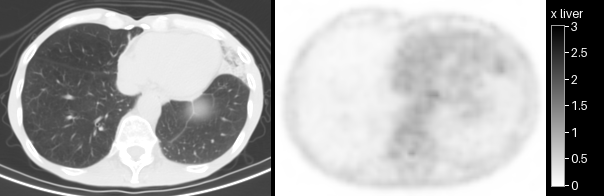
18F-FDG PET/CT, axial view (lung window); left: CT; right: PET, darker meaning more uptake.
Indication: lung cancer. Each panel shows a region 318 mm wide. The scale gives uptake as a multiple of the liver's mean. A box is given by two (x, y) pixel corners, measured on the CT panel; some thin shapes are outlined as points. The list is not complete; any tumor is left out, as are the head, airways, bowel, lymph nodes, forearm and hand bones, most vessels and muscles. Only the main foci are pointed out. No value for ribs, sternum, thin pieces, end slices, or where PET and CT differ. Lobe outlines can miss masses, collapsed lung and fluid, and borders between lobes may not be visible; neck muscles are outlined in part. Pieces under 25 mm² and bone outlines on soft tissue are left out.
Chest.
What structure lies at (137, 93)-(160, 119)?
Aorta, mean uptake 0.8 times the liver's.
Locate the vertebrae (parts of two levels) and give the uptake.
At (117, 116)-(156, 158) and outline (123, 158) (128, 158) (133, 162) (143, 159) (151, 159) (151, 161) (138, 171) (136, 176) (137, 181) (132, 182) (133, 171) (122, 161); mean uptake 0.9 times the liver's.
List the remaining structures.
Left deep back muscles: (140, 164)-(182, 184); mean uptake 0.4 times the liver's
Right deep back muscles: (90, 163)-(130, 182); mean uptake 0.3 times the liver's
Right ventricle: (134, 33)-(196, 79); mean uptake 0.8 times the liver's
Inferior vena cava: (118, 79)-(137, 94)
Left ribs: (216, 32)-(222, 38) and (238, 48)-(249, 62) and (247, 74)-(254, 89) and (248, 101)-(251, 116) and (233, 132)-(243, 151) and (186, 165)-(207, 171)
Right atrium: (118, 55)-(147, 83); mean uptake 0.8 times the liver's
Left ventricle: (175, 41)-(216, 84); mean uptake 0.6 times the liver's
Right middle lobe: (31, 23)-(142, 74); mean uptake 0.1 times the liver's
Left lower lobe: (155, 74)-(249, 163); mean uptake 0.2 times the liver's
Right ribs: (24, 47)-(35, 61) and (17, 80)-(22, 97) and (18, 108)-(21, 124) and (27, 140)-(38, 159) and (111, 144)-(116, 153) and (62, 168)-(83, 174)
Right lower lobe: (22, 60)-(138, 167); mean uptake 0.2 times the liver's
Myocardium: outline (197, 36) (211, 38) (220, 45) (218, 68) (202, 86) (188, 92) (172, 91) (161, 82) (162, 72) (179, 47)